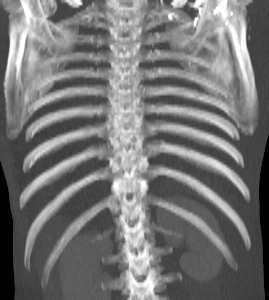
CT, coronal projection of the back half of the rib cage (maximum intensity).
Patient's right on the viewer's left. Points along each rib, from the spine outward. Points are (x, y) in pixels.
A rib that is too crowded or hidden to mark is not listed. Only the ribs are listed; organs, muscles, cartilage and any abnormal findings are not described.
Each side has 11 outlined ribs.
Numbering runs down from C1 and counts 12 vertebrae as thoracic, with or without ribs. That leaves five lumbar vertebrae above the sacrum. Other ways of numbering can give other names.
Right rib 1: (95, 11)
Right rib 2: (96, 23) (75, 23) (54, 28)
Right rib 3: (96, 41) (75, 39) (54, 41)
Right rib 4: (96, 58) (75, 58) (54, 61)
Right rib 5: (95, 73) (75, 73) (53, 77)
Right rib 6: (95, 90) (74, 91) (53, 97)
Right rib 7: (95, 110) (74, 111) (54, 117)
Right rib 8: (96, 129) (75, 135) (55, 144)
Right rib 9: (97, 151) (77, 159) (57, 172)
Right rib 10: (98, 174) (78, 185) (58, 201)
Right rib 11: (100, 205) (82, 220) (64, 239)
Left rib 1: (154, 12) (175, 10)
Left rib 2: (154, 22) (174, 20) (196, 24)
Left rib 3: (154, 39) (175, 36) (196, 40)
Left rib 4: (154, 56) (175, 55) (196, 60)
Left rib 5: (154, 73) (175, 72) (195, 78)
Left rib 6: (153, 90) (174, 90) (195, 95)
Left rib 7: (153, 108) (174, 110) (195, 114)
Left rib 8: (154, 127) (175, 128) (196, 135)
Left rib 9: (155, 147) (176, 150) (197, 159)
Left rib 10: (157, 170) (178, 175) (199, 187)
Left rib 11: (158, 201) (180, 211) (204, 226)